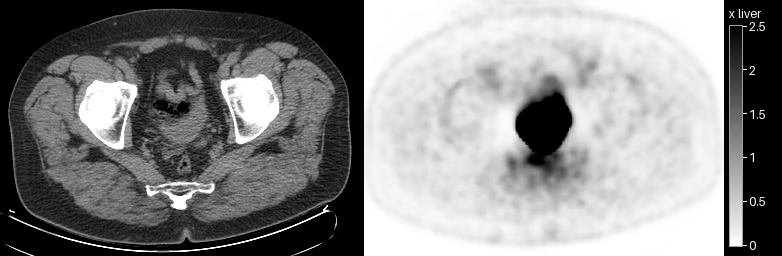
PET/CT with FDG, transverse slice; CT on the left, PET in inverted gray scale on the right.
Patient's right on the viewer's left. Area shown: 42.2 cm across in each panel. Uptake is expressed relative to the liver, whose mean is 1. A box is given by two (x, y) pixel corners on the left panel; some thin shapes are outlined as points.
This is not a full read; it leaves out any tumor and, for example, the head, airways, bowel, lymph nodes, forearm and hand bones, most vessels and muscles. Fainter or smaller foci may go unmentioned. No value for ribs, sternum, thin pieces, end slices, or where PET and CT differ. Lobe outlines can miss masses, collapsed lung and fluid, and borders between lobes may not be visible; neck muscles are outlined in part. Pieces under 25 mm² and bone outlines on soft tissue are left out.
The slice passes through the pelvis.
Anatomy and uptake:
- Urinary bladder: (182, 106)-(204, 129); peak above 2.5 times the liver's mean, the top of the scale
- Left external iliac or femoral artery: (227, 53)-(238, 64)
- Right external iliac or femoral artery: (116, 59)-(127, 69)
- Left external iliac or femoral vein: (217, 61)-(229, 79)
- Right external iliac or femoral vein: (124, 66)-(136, 82)
- Left gluteus maximus: (207, 151)-(316, 218); mean uptake 0.3 times the liver's
- Right gluteus maximus: (50, 160)-(153, 223); mean uptake 0.3 times the liver's
- Left gluteus medius: (280, 80)-(327, 153); mean uptake 0.3 times the liver's
- Right gluteus medius: (28, 96)-(74, 160); mean uptake 0.3 times the liver's
- Left gluteus minimus: (266, 74)-(297, 137); mean uptake 0.4 times the liver's
- Right gluteus minimus: outline (65, 97) (95, 141) (83, 139) (69, 127) (62, 113); mean uptake 0.4 times the liver's
- Left iliopsoas: (234, 50)-(278, 76); mean uptake 0.3 times the liver's
- Right iliopsoas: (71, 56)-(120, 80); mean uptake 0.3 times the liver's
- Left ilium and acetabulum: (221, 76)-(278, 143); mean uptake 0.4 times the liver's
- Right ilium and acetabulum: (80, 81)-(136, 148); mean uptake 0.4 times the liver's
- Sacrum: (146, 182)-(213, 208)
- Left femur: (241, 88)-(267, 114); mean uptake 0.3 times the liver's
- Right femur: (88, 94)-(116, 118)
Increased uptake in or close to the urinary bladder lies at (152, 91)-(207, 161); peak above 2.5 times the liver's mean, the top of the scale.
There is increased uptake at (163, 161)-(186, 169) (peak above 2.5 times the liver's mean, the top of the scale).